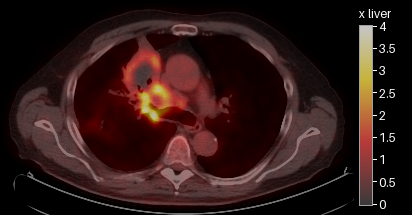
PET/CT with FDG, transverse slice; PET fused with CT.
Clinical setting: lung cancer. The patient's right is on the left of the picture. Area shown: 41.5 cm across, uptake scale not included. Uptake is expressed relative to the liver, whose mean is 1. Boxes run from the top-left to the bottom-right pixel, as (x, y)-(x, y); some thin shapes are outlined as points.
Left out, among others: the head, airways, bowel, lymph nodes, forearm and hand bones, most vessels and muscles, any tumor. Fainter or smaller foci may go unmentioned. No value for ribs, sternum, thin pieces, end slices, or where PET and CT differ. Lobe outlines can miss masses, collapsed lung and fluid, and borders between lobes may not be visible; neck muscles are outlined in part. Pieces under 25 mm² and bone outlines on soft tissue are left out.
Thoracic level.
Left lower lobe, (198, 146)-(258, 177), mean uptake 0.4 times the liver's. Right lower lobe, (81, 123)-(175, 170), mean uptake 0.4 times the liver's. The left upper lobe is at (191, 36)-(286, 159), mean uptake 0.2 times the liver's. The right upper lobe is at (75, 41)-(169, 140) and (148, 35)-(175, 48), mean uptake 0.5 times the liver's. The aorta is at (166, 55)-(198, 89) and (193, 131)-(217, 156), mean uptake 0.8 times the liver's. The pulmonary artery is at (201, 94)-(209, 108). Left deep back muscles (181, 178)-(208, 194): mean uptake 0.4 times the liver's. The right deep back muscles are at (145, 177)-(172, 192), mean uptake 0.4 times the liver's. Left scapula: outline (312, 127) (318, 130) (317, 134) (304, 137) (299, 142) (295, 154) (287, 162) (269, 171) (256, 181) (262, 173) (279, 166) (287, 160) (294, 152) (298, 138). Right scapula: outline (40, 120) (48, 121) (52, 125) (61, 147) (69, 154) (86, 162) (100, 179) (97, 180) (81, 160) (64, 153) (59, 147) (54, 134) (36, 125) (35, 123). Sternum: (172, 24)-(197, 34). Vertebrae (parts of two levels), (165, 136)-(190, 165) and (164, 169)-(172, 172) and (181, 170)-(188, 174) and outline (162, 171) (172, 173) (175, 176) (189, 172) (192, 174) (184, 179) (176, 188) (168, 178) (162, 175), mean uptake 0.8 times the liver's. Right ribs: (92, 46)-(110, 60) and (67, 79)-(75, 98) and (67, 121)-(85, 154) and (155, 165)-(161, 169) and (117, 174)-(142, 180). Left ribs at (254, 45)-(272, 61) and (284, 80)-(291, 96) and (280, 113)-(291, 135) and outline (263, 163) (266, 163) (248, 180) (228, 185) (212, 184) (191, 167) (192, 164) (202, 175) (235, 178) (247, 174).
Increased uptake in the chest, right of the midline, next to the right upper lobe covers (134, 80)-(184, 124) (peak uptake 3.7 times the liver's mean). Focal uptake in the chest, right of the midline, next to the right upper lobe, at (125, 53)-(159, 82): peak uptake 2.2 times the liver's mean.